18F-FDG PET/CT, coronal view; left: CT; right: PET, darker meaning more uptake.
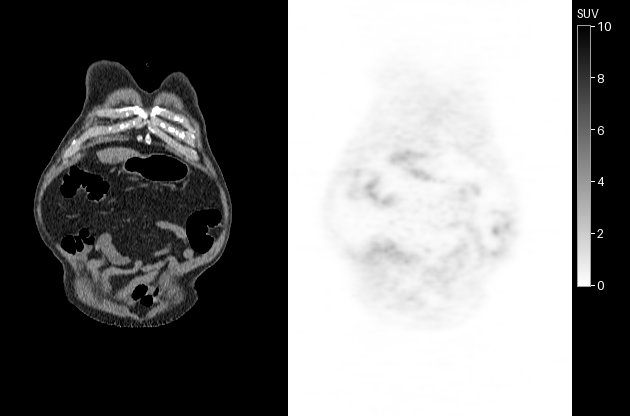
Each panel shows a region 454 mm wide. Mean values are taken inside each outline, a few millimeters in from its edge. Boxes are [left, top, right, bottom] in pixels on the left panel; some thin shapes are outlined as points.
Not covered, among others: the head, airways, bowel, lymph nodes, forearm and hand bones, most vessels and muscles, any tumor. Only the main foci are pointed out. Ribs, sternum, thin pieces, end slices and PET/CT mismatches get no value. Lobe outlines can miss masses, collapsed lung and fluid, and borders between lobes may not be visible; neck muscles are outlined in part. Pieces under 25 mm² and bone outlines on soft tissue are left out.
The plane lies in the front part of the trunk.
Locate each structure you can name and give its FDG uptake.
| Structure | Location | Uptake |
|---|---|---|
| liver | [96, 148, 139, 162] | SUVmean about 2.0 |
| stomach | [122, 154, 188, 181] | SUVmean about 0.4 |
| sternum | [137, 107, 157, 119] | - |